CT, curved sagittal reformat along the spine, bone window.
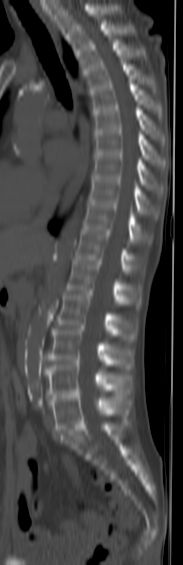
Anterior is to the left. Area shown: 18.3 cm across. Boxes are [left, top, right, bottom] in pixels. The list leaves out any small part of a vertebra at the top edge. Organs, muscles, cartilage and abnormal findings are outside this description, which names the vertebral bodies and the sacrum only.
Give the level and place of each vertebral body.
[{"structure": "T1", "location": "[47, 3, 62, 16]"}, {"structure": "T2", "location": "[59, 15, 76, 34]"}, {"structure": "T3", "location": "[70, 34, 88, 51]"}, {"structure": "T4", "location": "[80, 49, 100, 70]"}, {"structure": "T5", "location": "[88, 69, 109, 89]"}, {"structure": "T6", "location": "[92, 90, 115, 109]"}, {"structure": "T7", "location": "[95, 110, 120, 129]"}, {"structure": "T8", "location": "[96, 135, 122, 154]"}, {"structure": "T9", "location": "[95, 158, 122, 179]"}, {"structure": "T10", "location": "[89, 180, 119, 204]"}, {"structure": "T11", "location": "[84, 210, 114, 229]"}, {"structure": "T12", "location": "[75, 234, 105, 260]"}, {"structure": "L1", "location": "[68, 265, 96, 291]"}, {"structure": "L2", "location": "[59, 299, 88, 324]"}, {"structure": "L3", "location": "[52, 330, 81, 359]"}, {"structure": "L4", "location": "[48, 365, 79, 394]"}, {"structure": "L5", "location": "[52, 395, 82, 429]"}, {"structure": "sacrum and coccyx", "location": "[60, 420, 157, 554]"}]